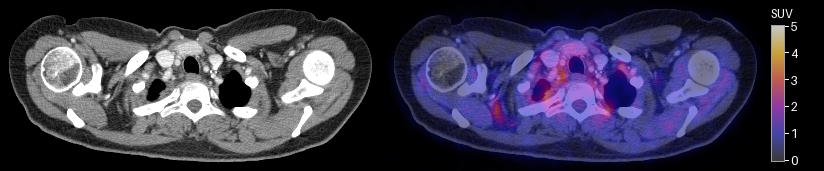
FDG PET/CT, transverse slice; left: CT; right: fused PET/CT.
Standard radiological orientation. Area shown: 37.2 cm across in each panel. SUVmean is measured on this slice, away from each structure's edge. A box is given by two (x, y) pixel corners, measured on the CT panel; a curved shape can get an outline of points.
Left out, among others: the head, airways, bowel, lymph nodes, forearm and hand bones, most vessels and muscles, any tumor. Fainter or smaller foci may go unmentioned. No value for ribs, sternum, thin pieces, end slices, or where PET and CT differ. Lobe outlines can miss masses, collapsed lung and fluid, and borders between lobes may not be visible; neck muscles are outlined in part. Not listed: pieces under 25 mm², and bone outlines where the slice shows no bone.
Lower neck and top of the chest.
On this slice:
Left upper lobe: (219, 72)-(249, 108)
Left thyroid lobe: (190, 41)-(201, 56)
Right thyroid lobe: (177, 41)-(189, 57)
Left deep back muscles: (199, 116)-(226, 137); SUVmean 1.2
Right deep back muscles: (159, 113)-(189, 134); SUVmean 1.0
Left clavicle: (224, 46)-(246, 62)
Right clavicle: (125, 51)-(148, 76)
Left humerus: (302, 50)-(335, 87); SUVmean 0.4
Right humerus: (41, 47)-(82, 92); SUVmean 0.3
Left scapula: outline (303, 77) (323, 90) (305, 100) (312, 111) (298, 134) (293, 136) (303, 106) (300, 102) (284, 101) (281, 97) (295, 88); SUVmean 0.7
Right scapula: (69, 65)-(101, 96) and (66, 109)-(83, 126); SUVmean 0.8
Vertebra: outline (191, 84) (203, 84) (210, 105) (223, 114) (210, 112) (195, 121) (181, 111) (162, 115) (165, 107) (181, 100) (185, 87)
Right ribs: (133, 82)-(144, 91) and outline (177, 90) (176, 99) (158, 111) (149, 114) (136, 114) (133, 111) (138, 107) (162, 101)
Left ribs: (245, 78)-(257, 86) and (211, 91)-(217, 98) and (232, 107)-(255, 117)